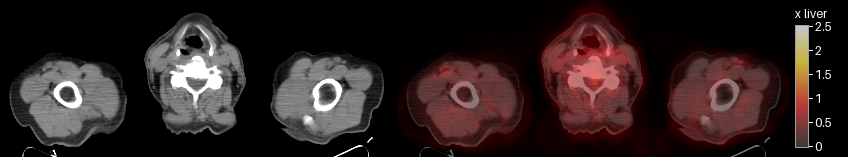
PET/CT with FDG, axial view; left: CT; right: fused PET/CT.
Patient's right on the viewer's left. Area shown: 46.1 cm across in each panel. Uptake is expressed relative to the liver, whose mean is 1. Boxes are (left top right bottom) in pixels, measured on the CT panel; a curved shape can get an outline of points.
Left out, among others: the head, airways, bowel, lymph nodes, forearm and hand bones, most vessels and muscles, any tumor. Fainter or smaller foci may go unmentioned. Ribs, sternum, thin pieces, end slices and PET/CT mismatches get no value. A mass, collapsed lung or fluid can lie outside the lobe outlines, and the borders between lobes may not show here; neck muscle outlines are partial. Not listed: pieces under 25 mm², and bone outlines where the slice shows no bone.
Middle of the neck.
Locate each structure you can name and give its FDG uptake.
Left deep back muscles (part) at (202 96 214 108). Left humerus, (313 78 341 110), mean uptake 0.2 times the liver's. Right humerus (54 81 81 107): mean uptake 0.3 times the liver's. The left scapula is at (306 117 310 121). Cervical vertebra at outline 195,57 200,58 208,69 215,66 221,82 217,88 206,87 194,102 193,94 187,88 172,85 171,72 181,74 184,70 177,66 198,62.